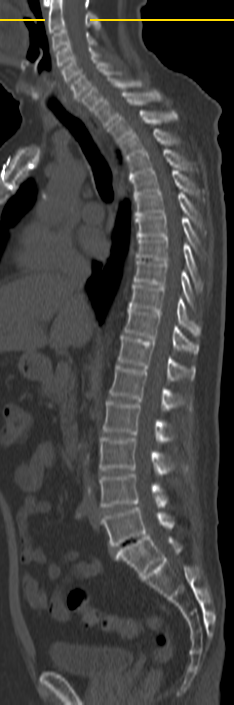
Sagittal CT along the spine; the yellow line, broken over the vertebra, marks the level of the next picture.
The line crosses the C2 vertebral body.
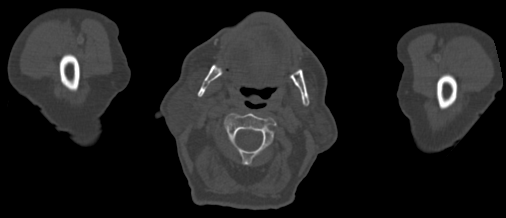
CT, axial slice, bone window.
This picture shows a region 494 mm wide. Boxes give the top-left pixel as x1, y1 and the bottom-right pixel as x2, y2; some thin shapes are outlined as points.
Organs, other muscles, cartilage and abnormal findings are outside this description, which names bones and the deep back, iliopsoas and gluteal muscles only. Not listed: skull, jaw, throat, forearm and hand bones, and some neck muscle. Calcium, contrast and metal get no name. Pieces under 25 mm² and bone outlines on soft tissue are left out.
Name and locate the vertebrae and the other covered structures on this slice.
| Structure | Location |
|---|---|
| C2 vertebra | x1=225 y1=113 x2=276 y2=164 |
| left humerus | x1=436 y1=74 x2=456 y2=110 |
| right humerus | x1=60 y1=54 x2=79 y2=92 |